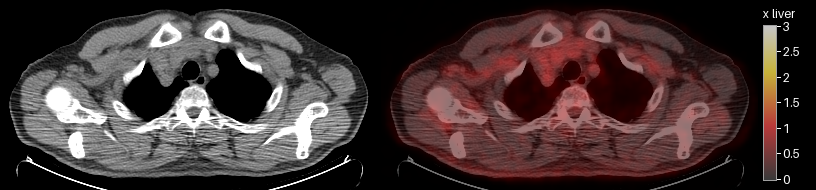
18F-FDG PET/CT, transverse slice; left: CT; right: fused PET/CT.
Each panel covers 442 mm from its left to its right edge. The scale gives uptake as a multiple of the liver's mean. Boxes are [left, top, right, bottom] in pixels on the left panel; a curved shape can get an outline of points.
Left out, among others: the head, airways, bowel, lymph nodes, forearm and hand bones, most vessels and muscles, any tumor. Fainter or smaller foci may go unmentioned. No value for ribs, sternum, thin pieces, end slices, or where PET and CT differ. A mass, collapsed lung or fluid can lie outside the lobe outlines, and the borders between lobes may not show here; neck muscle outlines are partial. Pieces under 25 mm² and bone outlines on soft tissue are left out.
Level of the thoracic inlet.
Structures:
Left upper lobe: [207, 50, 270, 121]; mean uptake 0.3 times the liver's
Right upper lobe: [124, 66, 187, 119]; mean uptake 0.3 times the liver's
Left deep back muscles: [198, 125, 225, 147]; mean uptake 0.3 times the liver's
Right deep back muscles: [161, 124, 188, 149]; mean uptake 0.4 times the liver's
Left clavicle: [206, 21, 232, 42]; mean uptake 0.3 times the liver's
Right clavicle: [148, 24, 180, 48]; mean uptake 0.3 times the liver's
Right humerus: [44, 85, 76, 116]
Left scapula: outline 313,101 323,101 328,110 324,116 317,117 310,123 312,142 306,157 298,157 298,139 292,132 268,141; mean uptake 0.4 times the liver's
Right scapula: [58, 101, 106, 124] and [67, 131, 83, 156]; mean uptake 0.4 times the liver's
Vertebrae (parts of two levels): [179, 86, 207, 106] and [166, 109, 190, 129] and [196, 109, 221, 128] and [187, 122, 198, 127]; mean uptake 0.6 times the liver's
Right ribs: [124, 62, 143, 82] and [114, 101, 131, 119] and outline 176,103 178,105 176,110 166,119 163,125 145,131 137,131 153,120 167,114
Left ribs: [238, 53, 261, 72] and [267, 87, 281, 111] and outline 209,105 211,109 226,119 231,118 248,126 260,127 255,131 246,132 224,124 210,110